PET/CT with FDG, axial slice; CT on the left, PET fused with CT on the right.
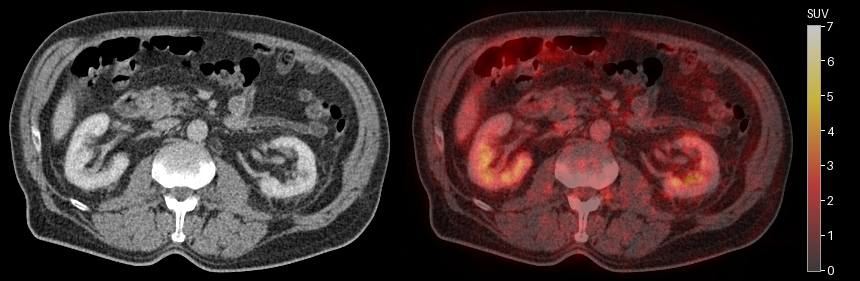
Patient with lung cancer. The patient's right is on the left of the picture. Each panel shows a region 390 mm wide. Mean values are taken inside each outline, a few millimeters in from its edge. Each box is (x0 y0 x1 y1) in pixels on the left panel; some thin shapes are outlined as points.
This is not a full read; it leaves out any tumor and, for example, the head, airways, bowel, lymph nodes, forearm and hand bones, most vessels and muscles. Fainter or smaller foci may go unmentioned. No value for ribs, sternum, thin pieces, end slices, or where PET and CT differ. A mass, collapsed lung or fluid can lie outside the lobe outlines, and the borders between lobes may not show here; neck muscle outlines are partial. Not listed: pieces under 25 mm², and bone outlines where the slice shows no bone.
The slice passes through the abdomen.
Left kidney (259 136 317 196): SUVmean about 2.1. Right kidney (65 113 127 189): SUVmean about 2.7. Liver, (53 94 73 139), SUVmean about 2.0. Pancreas, (147 87 189 118), SUVmean about 1.2. Aorta, (187 119 207 139), SUVmean about 1.8. The inferior vena cava is at (153 117 178 129). Left deep back muscles, (187 210 260 253), SUVmean about 0.8. Right deep back muscles, (97 208 172 247), SUVmean about 0.9. The left psoas is at (214 162 246 201), SUVmean about 1.1. The right psoas is at (128 160 150 196), SUVmean about 1.2. Vertebra, (153 165 213 187) and (167 199 193 241), SUVmean about 1.0. The right ribs are at (31 127 39 149) and (70 199 86 209).